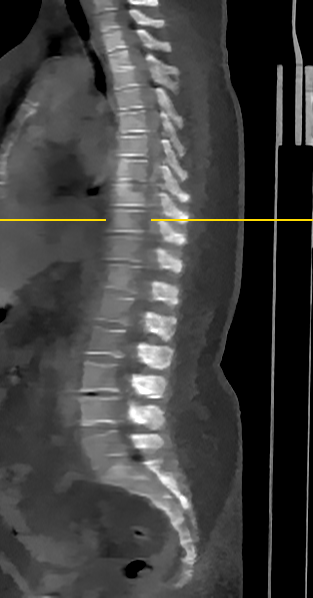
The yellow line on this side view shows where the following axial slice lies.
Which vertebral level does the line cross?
Level: T10.
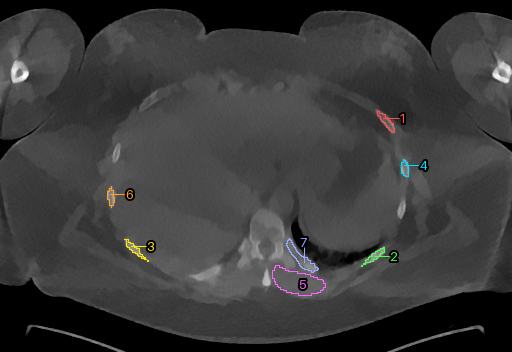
CT, axial slice, bone window.
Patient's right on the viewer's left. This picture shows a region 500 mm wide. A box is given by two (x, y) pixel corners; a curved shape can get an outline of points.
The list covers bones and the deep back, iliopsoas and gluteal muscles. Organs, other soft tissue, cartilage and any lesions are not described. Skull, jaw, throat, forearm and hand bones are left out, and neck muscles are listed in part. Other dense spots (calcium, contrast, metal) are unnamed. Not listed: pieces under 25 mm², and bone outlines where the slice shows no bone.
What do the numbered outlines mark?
1: left 6th rib
2: left 9th rib
3: right 9th rib
4: left 7th rib
5: left deep back muscles
6: right 8th rib
7: left 10th rib
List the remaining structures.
Part of T9: (264, 273)-(269, 286)
T10 vertebra: (236, 210)-(295, 269)
Left 8th rib: (397, 199)-(405, 218)
Right 6th rib: (140, 91)-(157, 110)
Right 7th rib: (112, 143)-(119, 162)
Right 10th rib: (191, 265)-(222, 280) and (240, 239)-(248, 253)
Left humerus: (492, 59)-(511, 82)
Right humerus: (9, 56)-(28, 83)
Right deep back muscles: (204, 263)-(260, 296)